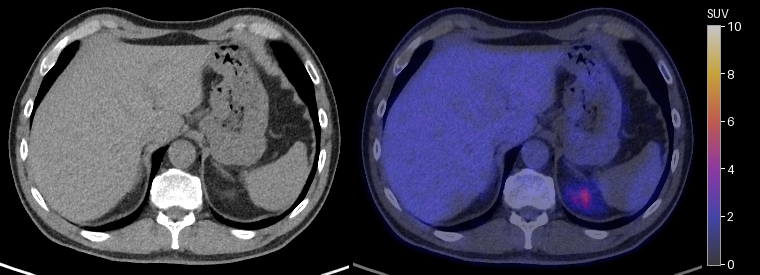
18F-FDG PET/CT, axial view; CT on the left, PET fused with CT on the right.
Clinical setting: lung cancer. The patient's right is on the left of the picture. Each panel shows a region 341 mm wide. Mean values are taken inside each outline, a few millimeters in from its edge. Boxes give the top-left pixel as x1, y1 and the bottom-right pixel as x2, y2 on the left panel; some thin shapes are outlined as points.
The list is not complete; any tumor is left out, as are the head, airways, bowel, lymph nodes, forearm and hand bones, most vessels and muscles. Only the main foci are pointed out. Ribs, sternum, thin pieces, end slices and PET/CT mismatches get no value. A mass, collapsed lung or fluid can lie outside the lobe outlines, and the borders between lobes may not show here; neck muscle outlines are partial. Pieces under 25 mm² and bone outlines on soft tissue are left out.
Level of the lung bases and upper abdomen.
Left adrenal at x1=215 y1=163 x2=229 y2=176. Liver, x1=28 y1=40 x2=217 y2=222, mean SUV 1.8. The lower lobe of the left lung is at outline 282,55 288,55 289,58 295,58 296,60 298,60 301,63 301,65 305,68 303,70 306,71 306,73 308,74 309,79 311,80 309,82 309,84 312,85 312,91 314,92 315,108 317,109 318,127 320,128 320,131 318,132 317,165 315,166 314,174 312,175 312,179 311,182 309,183 309,187 306,189 305,196 301,198 301,201 298,204 296,204 288,213 284,214 280,219 278,219 275,222 273,222 272,224 266,225 265,227 258,227 257,228 244,228 243,227 236,227 235,225 225,224 224,222 219,221 216,218 215,214 217,214 222,219 228,220 229,222 233,223 254,223 255,222 260,222 261,220 275,219 276,217 280,217 282,214 285,214 289,209 291,209 293,207 293,205 295,204 296,200 299,197 299,195 301,194 302,189 306,187 307,180 309,179 310,176 310,172 312,171 313,165 315,164 316,145 318,144 318,138 316,137 315,122 313,121 312,112 310,111 309,105 307,104 306,100 299,94 298,88 296,87 295,83 290,79 289,75 287,74 286,69 282,67 281,60 279,59 279,57 281,57. Lower lobe of the right lung at outline 72,43 77,47 35,107 45,75 58,62 62,51 and x1=99 y1=208 x2=140 y2=230 and x1=152 y1=148 x2=164 y2=179. Upper lobe of the left lung at x1=273 y1=43 x2=298 y2=59. The spleen is at x1=244 y1=142 x2=309 y2=210, mean SUV 1.1. The stomach with its contents is at x1=199 y1=43 x2=268 y2=164, mean SUV 1.2. Aorta x1=169 y1=140 x2=195 y2=167: mean SUV 1.4. IVC: x1=144 y1=129 x2=158 y2=142. The left paraspinal muscles are at x1=180 y1=225 x2=240 y2=252, mean SUV 0.5. The right paraspinal muscles are at x1=115 y1=223 x2=169 y2=250, mean SUV 0.6. The vertebrae (parts of two levels) are at x1=152 y1=169 x2=200 y2=208 and x1=186 y1=214 x2=193 y2=220 and x1=158 y1=220 x2=192 y2=248, mean SUV 1.4. Right ribs at x1=40 y1=64 x2=48 y2=74 and x1=24 y1=100 x2=32 y2=116 and x1=21 y1=140 x2=26 y2=159 and x1=32 y1=189 x2=46 y2=208 and x1=82 y1=232 x2=108 y2=240. Left ribs at x1=306 y1=62 x2=318 y2=84 and x1=319 y1=110 x2=326 y2=127 and x1=318 y1=151 x2=325 y2=171 and x1=291 y1=201 x2=306 y2=216 and x1=232 y1=230 x2=253 y2=238.
A focus of increased uptake lies in the lower chest or upper abdomen, left of the midline, at x1=229 y1=192 x2=235 y2=203; SUV up to 4.9 here.